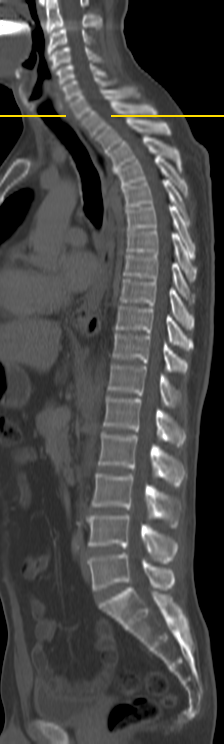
Sagittal CT along the spine; the yellow line, broken over the vertebra, marks the level of the next picture.
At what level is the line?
The line runs through the body of T1.
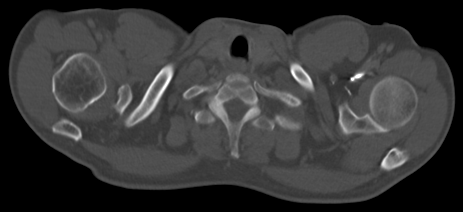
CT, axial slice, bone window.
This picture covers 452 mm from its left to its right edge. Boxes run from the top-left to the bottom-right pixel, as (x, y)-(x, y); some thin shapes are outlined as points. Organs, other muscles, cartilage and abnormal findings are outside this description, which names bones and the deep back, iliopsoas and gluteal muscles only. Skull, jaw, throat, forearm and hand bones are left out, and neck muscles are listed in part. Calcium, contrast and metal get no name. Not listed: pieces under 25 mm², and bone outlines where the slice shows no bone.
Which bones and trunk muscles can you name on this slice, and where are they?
| Structure | Location |
|---|---|
| part of C7 | (226, 73)-(248, 81) |
| T1 vertebra | outline (224, 84) (232, 88) (251, 85) (257, 96) (255, 106) (260, 110) (238, 131) (238, 156) (232, 155) (226, 125) (204, 99) (214, 96) |
| part of T2 | (253, 116)-(274, 130) and (195, 110)-(214, 123) |
| left 1st rib | outline (255, 82) (272, 92) (287, 92) (293, 97) (297, 97) (300, 104) (290, 106) (276, 95) (259, 92) (254, 86) |
| left 2nd rib | (272, 115)-(300, 129) |
| right 1st rib | (183, 82)-(219, 98) |
| left clavicle | (289, 61)-(312, 90) |
| right clavicle | outline (168, 63) (174, 64) (174, 70) (154, 108) (136, 123) (124, 124) (156, 75) |
| left humerus | (369, 76)-(417, 130) |
| right humerus | (52, 52)-(107, 113) |
| left scapula | (338, 105)-(390, 136) and (380, 147)-(407, 170) |
| right scapula | (110, 86)-(131, 122) and (52, 119)-(81, 141) |
| left deep back muscles | (241, 127)-(271, 158) |
| right deep back muscles | (196, 124)-(225, 153) |